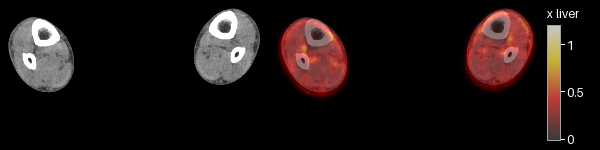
18F-FDG PET/CT, axial slice; CT on the left, PET fused with CT on the right.
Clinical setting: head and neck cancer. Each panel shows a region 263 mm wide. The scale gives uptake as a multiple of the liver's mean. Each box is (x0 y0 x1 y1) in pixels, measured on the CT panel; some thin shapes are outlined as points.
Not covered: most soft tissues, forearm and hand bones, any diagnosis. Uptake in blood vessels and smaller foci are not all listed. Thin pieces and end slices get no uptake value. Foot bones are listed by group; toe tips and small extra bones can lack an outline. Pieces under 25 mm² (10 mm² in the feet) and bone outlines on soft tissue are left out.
Lower legs.
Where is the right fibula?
At (22 53 35 69).
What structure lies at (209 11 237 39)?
Left tibia, about 0.1 x liver.
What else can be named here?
Right tibia: (31 19 59 46); about 0.1 x liver
Left fibula: (230 47 244 62)